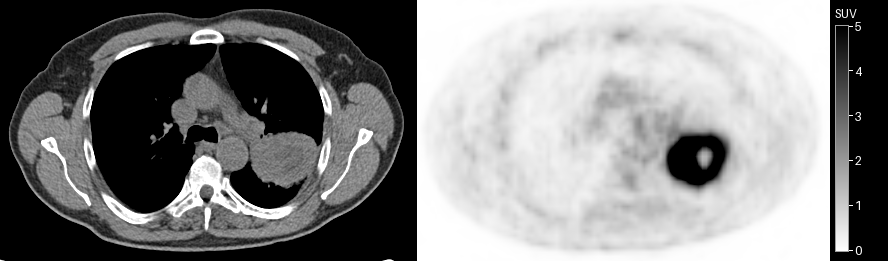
PET/CT with FDG, axial slice; CT on the left, PET in inverted gray scale on the right.
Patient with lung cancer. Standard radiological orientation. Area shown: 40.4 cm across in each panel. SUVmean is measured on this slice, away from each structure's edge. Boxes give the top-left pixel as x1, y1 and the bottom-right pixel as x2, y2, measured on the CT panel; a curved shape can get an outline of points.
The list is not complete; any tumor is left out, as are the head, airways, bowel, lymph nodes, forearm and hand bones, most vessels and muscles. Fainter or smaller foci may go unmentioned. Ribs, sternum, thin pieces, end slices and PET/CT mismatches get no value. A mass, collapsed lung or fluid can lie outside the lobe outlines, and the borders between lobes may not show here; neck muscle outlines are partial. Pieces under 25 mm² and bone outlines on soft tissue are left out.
Chest.
| Structure | Location | Uptake |
|---|---|---|
| left lower lobe | x1=232 y1=171 x2=298 y2=207 | SUVmean 0.8 |
| right lower lobe | outline 190,164 177,195 158,209 141,212 122,201 154,187 | SUVmean 0.4 |
| left upper lobe | x1=221 y1=44 x2=323 y2=143 | SUVmean 0.5 |
| right upper lobe | x1=90 y1=45 x2=214 y2=200 | SUVmean 0.4 |
| aorta | x1=184 y1=74 x2=218 y2=109 and x1=216 y1=136 x2=248 y2=170 | SUVmean 1.5 |
| pulmonary artery | x1=227 y1=110 x2=243 y2=129 | - |
| left deep back muscles | x1=212 y1=208 x2=248 y2=229 | SUVmean 1.0 |
| right deep back muscles | x1=170 y1=208 x2=203 y2=230 | SUVmean 1.0 |
| left scapula | outline 361,129 370,131 371,136 354,151 347,171 337,185 323,198 322,194 331,188 343,173 | - |
| right scapula | outline 49,137 55,140 57,149 65,161 69,179 79,191 88,197 89,204 67,180 60,158 43,146 42,141 | - |
| sternum | x1=191 y1=29 x2=222 y2=43 | - |
| vertebrae (parts of two levels) | outline 202,156 211,160 205,169 213,177 218,174 215,178 220,184 220,193 237,205 237,212 213,201 215,188 204,183 198,190 200,204 189,207 178,216 173,215 175,208 192,193 190,168 and x1=210 y1=159 x2=220 y2=169 and x1=206 y1=208 x2=209 y2=227 | - |
| right ribs | x1=115 y1=44 x2=149 y2=59 and x1=84 y1=90 x2=92 y2=118 and x1=84 y1=140 x2=95 y2=170 and x1=166 y1=180 x2=190 y2=212 and outline 104,194 132,213 155,216 145,223 130,223 107,204 | - |
| left ribs | x1=264 y1=40 x2=298 y2=59 and x1=319 y1=88 x2=331 y2=113 and x1=318 y1=140 x2=329 y2=173 and outline 225,178 242,199 256,207 264,210 291,207 291,210 277,218 246,213 223,190 | - |
An area of increased uptake lies in the chest, left of the midline, covering x1=249 y1=132 x2=311 y2=188; peak above SUV 5, the top of the scale.